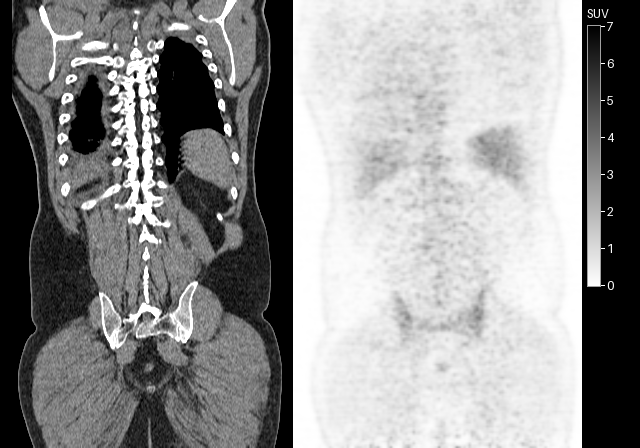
PET/CT with FDG, coronal view; left: CT; right: PET, darker meaning more uptake.
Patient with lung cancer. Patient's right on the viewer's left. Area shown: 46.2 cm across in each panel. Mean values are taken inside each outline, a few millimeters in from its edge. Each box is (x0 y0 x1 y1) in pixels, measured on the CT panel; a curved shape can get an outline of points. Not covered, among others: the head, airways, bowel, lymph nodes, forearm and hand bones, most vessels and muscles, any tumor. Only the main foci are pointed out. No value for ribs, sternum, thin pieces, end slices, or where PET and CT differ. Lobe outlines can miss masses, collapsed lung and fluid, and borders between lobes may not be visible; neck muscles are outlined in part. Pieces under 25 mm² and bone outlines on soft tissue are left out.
The plane lies in the back part of the trunk.
Liver, (70 159 101 186), SUVmean about 2.0. Left lower lobe, (157 37 222 179), SUVmean about 0.6. Right lower lobe at (70 82 102 151) and (93 71 97 72). Spleen, (182 129 229 186), SUVmean about 2.2. Left deep back muscles (150 229 195 308) and (138 9 159 50): SUVmean about 0.9. The right deep back muscles are at (88 214 142 314) and (110 15 132 59), SUVmean about 0.8. Left gluteus maximus (166 315 266 447) and (185 388 189 389): SUVmean about 0.6. Right gluteus maximus, (37 319 134 447), SUVmean about 0.6. Left gluteus medius (193 285 220 335): SUVmean about 0.7. Right gluteus medius at (89 298 97 320). Left ilium, (173 281 197 342), SUVmean about 2.3. Right ilium (99 292 120 346): SUVmean about 2.0. The sacrum is at (115 302 178 348), SUVmean about 1.6. Left scapula outline 227,0 236,0 223,19 223,29 230,45 233,60 233,83 230,81 232,72 230,52 221,26 217,21 206,23 200,18 203,17 207,21 208,19 219,17: SUVmean about 1.0. Right scapula outline 40,6 43,7 48,23 55,34 58,34 59,36 72,36 76,32 79,32 80,34 78,38 56,41 54,45 54,65 53,76 51,80 49,78 49,69 51,68 54,59 53,43 51,34 41,21 39,10: SUVmean about 0.7. The vertebrae (parts of 17 levels) are at (134 11 138 14) and (133 22 136 29) and (134 37 136 44) and (147 41 154 51) and (113 43 117 50) and (130 49 140 59) and (113 56 123 66) and (126 58 151 74) and (136 73 149 83) and (115 75 133 91) and (139 86 148 96) and (117 88 134 106) and (141 99 147 113) and (121 103 133 123) and (141 116 148 130) and (118 120 134 138) and (143 133 151 149) and (123 137 136 158) and (143 150 152 170) and (123 157 137 175) and (141 171 154 196) and (123 172 139 198) and outline 148,191 154,197 161,197 162,201 159,205 150,206 150,222 141,213 140,220 136,224 136,206 126,207 124,204 129,200 131,193 136,204 143,204 147,201 and (115 204 119 207) and (152 214 168 226) and (127 217 133 222) and (139 225 156 241) and (143 247 148 260) and (143 266 147 282) and (143 285 147 301), SUVmean about 1.5. Right ribs: (84 41 105 50) and (92 56 112 65) and (71 58 88 66) and (108 69 116 80) and (65 75 75 83) and (110 84 118 95) and (62 94 71 104) and (112 103 121 111) and (59 114 69 125) and (113 118 122 128) and (58 133 65 143) and (112 137 120 145) and (59 154 67 164) and (112 157 120 166) and (62 182 67 194) and (103 184 119 196) and (82 201 94 209). Left ribs: (169 24 187 29) and (196 36 206 44) and (155 39 162 48) and (202 51 211 57) and (152 54 158 63) and (208 64 215 72) and (150 67 156 78) and (215 79 220 87) and (149 82 154 93) and (149 99 154 110) and (218 99 224 111) and (151 116 156 126) and (224 124 229 136) and (154 135 158 143) and (232 152 237 162) and (155 157 161 164) and (157 182 165 188) and (232 187 236 198) and (218 214 222 220).